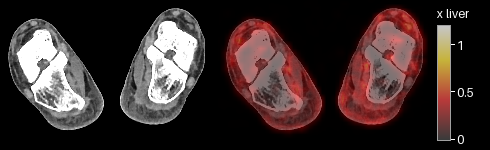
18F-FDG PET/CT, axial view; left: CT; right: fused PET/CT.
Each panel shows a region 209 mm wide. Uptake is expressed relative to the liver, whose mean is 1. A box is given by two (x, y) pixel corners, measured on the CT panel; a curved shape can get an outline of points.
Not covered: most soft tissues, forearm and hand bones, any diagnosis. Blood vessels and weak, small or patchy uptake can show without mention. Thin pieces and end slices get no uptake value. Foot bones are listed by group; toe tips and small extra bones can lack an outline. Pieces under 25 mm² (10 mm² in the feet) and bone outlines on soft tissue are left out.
Ankle or foot level.
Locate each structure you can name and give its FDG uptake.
Structures:
- Left tarsal bones: (147, 21)-(196, 103); mean uptake 0.1 times the liver's
- Right tarsal bones: (17, 31)-(85, 112); mean uptake 0.1 times the liver's